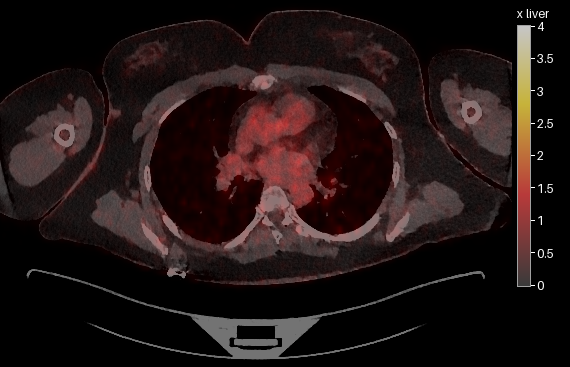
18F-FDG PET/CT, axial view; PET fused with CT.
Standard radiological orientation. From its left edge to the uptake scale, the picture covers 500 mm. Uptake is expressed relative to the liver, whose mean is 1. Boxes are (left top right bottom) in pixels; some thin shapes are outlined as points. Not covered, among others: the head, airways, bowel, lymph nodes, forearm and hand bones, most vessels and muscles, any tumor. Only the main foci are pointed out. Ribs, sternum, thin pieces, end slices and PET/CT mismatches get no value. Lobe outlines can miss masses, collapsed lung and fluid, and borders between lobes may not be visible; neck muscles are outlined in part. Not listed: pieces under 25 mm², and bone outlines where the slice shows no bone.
Thoracic level.
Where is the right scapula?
At (143 227 168 254).
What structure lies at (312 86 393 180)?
Left upper lobe, mean uptake 0.2 times the liver's.
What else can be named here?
Left deep back muscles: (281 230 311 249); mean uptake 0.2 times the liver's
Left lower lobe: (298 175 389 234); mean uptake 0.3 times the liver's
Left atrium: (257 150 303 178); mean uptake 0.8 times the liver's
Right lower lobe: (155 179 263 243); mean uptake 0.2 times the liver's
Pulmonary artery: (229 168 239 173)
Aorta: (247 115 281 144) and (290 184 314 206); mean uptake 1.0 times the liver's
Junction of the right ventricular outflow tract and the main pulmonary artery: (277 96 314 132); mean uptake 0.8 times the liver's
Right atrium: (238 116 248 133)
Right deep back muscles: (246 230 274 250); mean uptake 0.3 times the liver's
Sternum: (253 75 274 88)
Right ribs: (160 100 183 122) and (144 167 151 190) and outline 258,207 262,212 260,221 241,242 234,246 226,246 251,223 and (163 216 180 238)
Left ribs: (340 88 365 102) and (385 122 396 138) and (392 162 399 187) and outline 291,206 307,225 329,236 351,233 367,224 375,214 377,219 367,232 350,241 324,239 309,234 295,222 289,214
Left scapula: (387 216 407 240)
Left humerus: (462 99 483 123); mean uptake 0.4 times the liver's
Right humerus: (52 124 74 146); mean uptake 0.4 times the liver's
Right middle lobe: (164 144 219 184) and (214 141 227 156)
Right upper lobe: outline 215,87 252,91 254,94 234,107 225,130 225,140 186,143 170,151 163,161 163,174 172,184 155,191 150,178 150,158 164,120 186,101; mean uptake 0.2 times the liver's
Vertebrae (parts of two levels): (262 187 284 201) and (276 207 307 237) and (262 210 274 226) and (275 233 280 244)
Myocardium: (314 131 325 141)